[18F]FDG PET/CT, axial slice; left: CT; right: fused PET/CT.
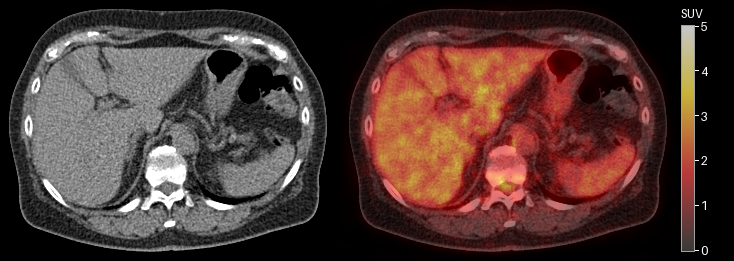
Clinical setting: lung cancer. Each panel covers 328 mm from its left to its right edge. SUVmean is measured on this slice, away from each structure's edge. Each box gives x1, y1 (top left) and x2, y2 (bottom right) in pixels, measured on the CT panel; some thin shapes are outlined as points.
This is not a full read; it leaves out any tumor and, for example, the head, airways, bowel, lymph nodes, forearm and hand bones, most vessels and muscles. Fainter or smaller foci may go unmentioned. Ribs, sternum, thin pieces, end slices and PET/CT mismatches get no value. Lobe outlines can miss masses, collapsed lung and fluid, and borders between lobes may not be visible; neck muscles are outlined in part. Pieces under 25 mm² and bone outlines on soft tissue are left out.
Abdominal level.
Right adrenal gland: x1=127 y1=132 x2=140 y2=160. The gallbladder is at x1=61 y1=58 x2=82 y2=84. Liver x1=33 y1=45 x2=211 y2=206: SUVmean 2.4. Left lower lobe at x1=207 y1=193 x2=236 y2=203. Pancreas at x1=240 y1=135 x2=251 y2=141. Spleen x1=220 y1=144 x2=294 y2=195: SUVmean 2.0. Stomach, x1=204 y1=49 x2=246 y2=115, SUVmean 1.2. Aorta, x1=172 y1=130 x2=194 y2=154, SUVmean 1.7. Inferior vena cava at x1=129 y1=122 x2=143 y2=134. Portal and splenic vein at x1=100 y1=101 x2=114 y2=109. The left deep back muscles are at x1=174 y1=204 x2=237 y2=231, SUVmean 0.7. Right deep back muscles x1=98 y1=206 x2=163 y2=234: SUVmean 0.7. The vertebrae (parts of three levels) are at x1=150 y1=145 x2=174 y2=155 and x1=146 y1=167 x2=185 y2=184 and x1=141 y1=190 x2=185 y2=209 and x1=186 y1=196 x2=193 y2=205 and x1=166 y1=221 x2=173 y2=226. The right ribs are at x1=46 y1=49 x2=56 y2=58 and x1=32 y1=78 x2=39 y2=91 and x1=26 y1=115 x2=31 y2=134 and x1=43 y1=179 x2=65 y2=205 and x1=118 y1=199 x2=140 y2=211. Left ribs: x1=274 y1=49 x2=286 y2=60 and x1=294 y1=76 x2=302 y2=89 and x1=303 y1=107 x2=308 y2=121 and x1=283 y1=159 x2=300 y2=186 and x1=206 y1=201 x2=234 y2=209.